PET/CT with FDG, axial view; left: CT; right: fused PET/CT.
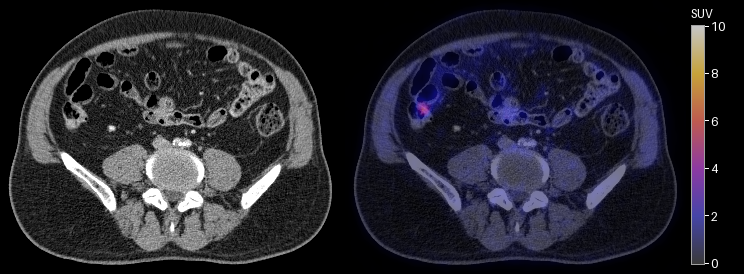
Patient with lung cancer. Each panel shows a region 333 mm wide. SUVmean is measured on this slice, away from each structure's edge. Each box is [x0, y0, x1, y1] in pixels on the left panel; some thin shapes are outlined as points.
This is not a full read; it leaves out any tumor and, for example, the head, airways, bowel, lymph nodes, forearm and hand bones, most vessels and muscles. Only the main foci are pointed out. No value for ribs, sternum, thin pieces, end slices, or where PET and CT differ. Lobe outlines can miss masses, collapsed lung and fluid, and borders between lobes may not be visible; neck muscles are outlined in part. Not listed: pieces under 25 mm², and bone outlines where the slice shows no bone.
Lower abdomen, at the iliac crests.
Outlined structures:
Left common iliac artery: [183, 140, 191, 146]
Right common iliac artery: [172, 138, 182, 145]
Left deep back muscles: [180, 206, 240, 248]; SUVmean 0.6
Right deep back muscles: [118, 201, 166, 247]; SUVmean 0.5
Right gluteus medius: [81, 181, 88, 188]
Left psoas: [204, 149, 239, 188]; SUVmean 0.8
Right psoas: [104, 146, 145, 183]; SUVmean 0.7
Left ilium: outline 275,166 279,166 279,173 273,182 249,207 244,208 241,202 243,195; SUVmean 0.9
Right ilium: outline 61,154 69,155 108,187 114,198 112,210 104,205 85,180 67,168; SUVmean 0.8
Vertebrae (parts of two levels): [146, 155, 154, 177] and [190, 157, 203, 180] and [143, 189, 159, 199] and [187, 192, 202, 205] and [146, 195, 166, 210] and [178, 197, 197, 211] and [170, 223, 174, 231]
There is also increased uptake at [75, 106, 81, 112] (peak SUV 4.9 in this picture), outside the named organs.